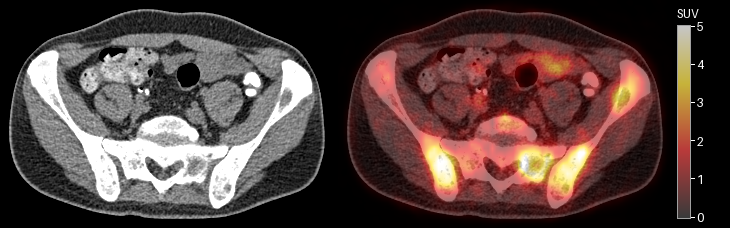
18F-FDG PET/CT, transverse slice; CT on the left, PET fused with CT on the right.
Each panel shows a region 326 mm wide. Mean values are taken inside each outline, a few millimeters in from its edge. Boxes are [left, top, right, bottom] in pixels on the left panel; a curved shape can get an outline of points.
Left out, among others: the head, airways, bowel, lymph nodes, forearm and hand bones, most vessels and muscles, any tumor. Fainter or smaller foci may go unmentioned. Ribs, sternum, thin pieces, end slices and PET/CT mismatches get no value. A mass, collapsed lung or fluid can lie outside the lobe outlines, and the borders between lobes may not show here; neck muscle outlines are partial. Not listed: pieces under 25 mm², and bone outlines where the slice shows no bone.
Pelvic level.
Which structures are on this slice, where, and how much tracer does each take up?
| Structure | Location | Uptake |
|---|---|---|
| left iliac artery | [200, 87, 207, 95] | - |
| right iliac artery | [135, 90, 144, 100] | - |
| left iliac vein | [186, 107, 205, 123] | SUVmean about 1.1 |
| right iliac vein | [131, 101, 144, 117] | - |
| left deep back muscles | [169, 187, 204, 205] | SUVmean about 0.8 |
| right deep back muscles | [123, 183, 156, 202] | SUVmean about 0.9 |
| left gluteus maximus | [246, 178, 259, 188] | - |
| right gluteus maximus | [66, 173, 91, 189] | - |
| left gluteus medius | outline 305,99 310,101 310,114 298,143 261,174 243,180 243,172 269,132 | SUVmean about 0.8 |
| right gluteus medius | outline 26,92 41,99 67,130 90,163 93,172 90,177 65,168 38,140 29,118 | SUVmean about 0.6 |
| left iliacus | outline 277,81 281,83 281,92 273,111 250,135 242,140 231,140 229,130 242,122 256,99 | SUVmean about 1.0 |
| left psoas | [203, 83, 241, 123] | SUVmean about 0.7 |
| right iliopsoas | [58, 79, 131, 132] | SUVmean about 0.8 |
| left ilium | outline 285,59 295,61 307,72 310,92 268,127 234,181 230,199 215,208 209,199 212,170 225,159 232,147 248,143 265,125 279,102 | SUVmean about 2.4 outside the focus |
| right ilium | outline 48,50 57,52 57,89 68,114 86,133 101,136 101,148 113,163 119,183 114,200 103,199 100,195 94,170 80,139 32,85 29,66 38,55 | SUVmean about 1.6 outside the focus |
| sacrum | [103, 138, 227, 192] | SUVmean about 1.8 outside the foci |
| vertebra | [142, 116, 198, 138] | SUVmean about 2.2 |
There is a focus of increased uptake in the sacrum (peak over SUV 5, where the scale ends), at [181, 153, 205, 178]. A focus of increased uptake lies in the left ilium, at [223, 148, 248, 179]; peak over SUV 5, where the scale ends. There is a focus of increased uptake in the right ilium (peak over SUV 5, where the scale ends), at [91, 149, 114, 182]. A focus of increased uptake lies at the edge of the sacrum, at [207, 157, 211, 166]; peak SUV 4.5 in this picture.